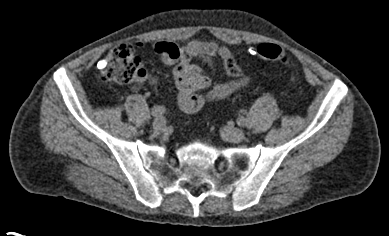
Axial CT, soft-tissue window.
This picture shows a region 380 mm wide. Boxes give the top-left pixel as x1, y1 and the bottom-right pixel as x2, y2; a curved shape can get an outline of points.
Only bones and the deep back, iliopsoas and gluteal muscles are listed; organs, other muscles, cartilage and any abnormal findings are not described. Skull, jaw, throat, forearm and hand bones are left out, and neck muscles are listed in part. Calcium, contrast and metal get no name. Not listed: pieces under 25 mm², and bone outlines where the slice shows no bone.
Pelvic level.
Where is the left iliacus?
Outline 320,89 326,89 326,95 315,118 291,138 269,144 267,134 277,128 284,117 302,114.
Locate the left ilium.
Outline 336,79 346,86 346,93 329,118 308,138 289,149 257,202 240,210 233,209 233,196 255,169 258,149 263,146 275,148 302,133 320,113.
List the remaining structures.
Left deep back muscles: x1=203 y1=199 x2=228 y2=215
Left gluteus medius: outline 344,106 349,109 351,122 342,147 328,161 272,187 270,182 287,159 323,133
Right deep back muscles: x1=164 y1=194 x2=189 y2=213
Sacrum: x1=139 y1=143 x2=258 y2=213
Right iliopsoas: x1=76 y1=88 x2=148 y2=138
Right gluteus medius: outline 44,102 52,103 79,136 111,157 123,176 110,175 88,162 47,147 39,130 39,113
Right ilium: outline 61,66 65,68 86,115 118,139 138,143 137,152 143,169 151,177 160,197 158,205 150,207 136,198 132,183 112,149 70,112 53,78
Left psoas: x1=246 y1=96 x2=278 y2=130
Right gluteus maximus: x1=62 y1=163 x2=137 y2=209
Left gluteus maximus: x1=264 y1=179 x2=309 y2=209
Right gluteus minimus: outline 53,89 57,91 69,113 100,142 93,141 67,121 53,98